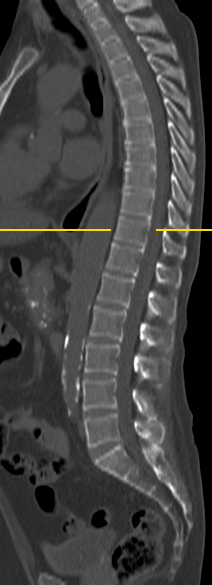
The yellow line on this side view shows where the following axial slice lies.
The slice is at T11.
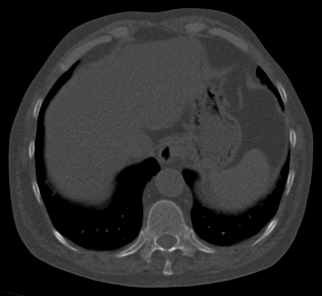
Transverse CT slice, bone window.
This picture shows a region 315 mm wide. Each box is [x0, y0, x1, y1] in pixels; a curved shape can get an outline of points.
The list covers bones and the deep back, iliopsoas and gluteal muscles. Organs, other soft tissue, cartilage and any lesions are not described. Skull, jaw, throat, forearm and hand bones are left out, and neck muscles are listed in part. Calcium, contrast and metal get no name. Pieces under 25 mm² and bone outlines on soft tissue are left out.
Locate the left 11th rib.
At [187, 229, 215, 252].
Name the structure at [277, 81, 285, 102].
Left 7th rib.
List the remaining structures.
Right 9th rib: [32, 179, 39, 202]
Right deep back muscles: [109, 256, 162, 272]
Left 10th rib: [253, 218, 276, 245]
Right 7th rib: [34, 96, 42, 115]
Part of T10: [163, 261, 171, 274]
Left 8th rib: [289, 127, 295, 146]
Right 11th rib: [116, 231, 145, 257]
Right 10th rib: [52, 229, 76, 251]
Left 9th rib: [286, 169, 293, 194]
Left deep back muscles: [174, 255, 227, 274]
T11 vertebra: [140, 200, 195, 260]
Right 8th rib: [29, 139, 33, 157]